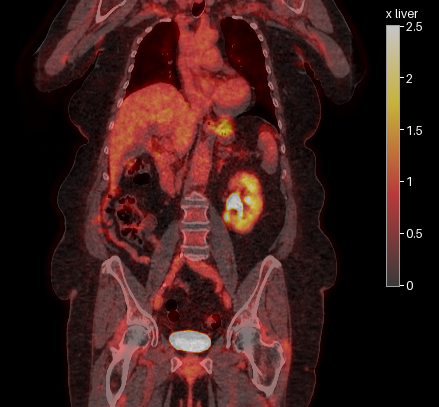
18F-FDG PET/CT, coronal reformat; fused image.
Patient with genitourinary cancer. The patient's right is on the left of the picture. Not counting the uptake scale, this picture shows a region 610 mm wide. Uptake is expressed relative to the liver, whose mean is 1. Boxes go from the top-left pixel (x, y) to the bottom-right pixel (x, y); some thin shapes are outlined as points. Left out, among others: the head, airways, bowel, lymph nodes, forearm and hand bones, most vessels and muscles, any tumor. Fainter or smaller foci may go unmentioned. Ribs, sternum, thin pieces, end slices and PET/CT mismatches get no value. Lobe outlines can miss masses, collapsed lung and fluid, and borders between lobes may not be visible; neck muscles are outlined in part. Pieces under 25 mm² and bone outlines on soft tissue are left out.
The plane lies in the middle of the trunk.
Left adrenal: (218, 163) to (225, 172). Bladder (175, 338) to (207, 350): peak above the display maximum of 2.5 x liver. Left kidney (226, 173) to (262, 235): about 1.4 x liver. Liver, (109, 85) to (196, 189) and (164, 155) to (175, 163), here 1.0 times the whole liver's mean. Lower lobe of the left lung at (244, 105) to (277, 129). Lower lobe of the right lung at (126, 81) to (157, 97). Middle lobe of the right lung, (130, 63) to (179, 88), about 0.3 x liver. Upper lobe of the left lung, (220, 19) to (272, 106), about 0.3 x liver. The upper lobe of the right lung is at (135, 23) to (178, 68), about 0.3 x liver. The spleen is at (256, 132) to (277, 175), about 0.6 x liver. Stomach with its contents (209, 129) to (234, 145): about 0.8 x liver. Left lobe of the thyroid at (207, 0) to (213, 5). Right lobe of the thyroid: (189, 0) to (192, 3). Heart muscle outline (229, 78) (244, 79) (250, 89) (250, 99) (248, 106) (235, 116) (220, 116) (215, 113) (214, 105) (221, 111) (231, 111) (239, 107) (245, 97) (243, 86) (238, 82) (226, 82): about 0.5 x liver. Left atrium at (212, 85) to (220, 100). Right atrium (184, 83) to (207, 109): about 0.9 x liver. Left ventricle (215, 83) to (244, 110): about 0.9 x liver. Aorta, (186, 31) to (217, 75) and (193, 146) to (209, 183) and (199, 79) to (210, 91), about 0.9 x liver. Right iliac artery at outline (172, 269) (175, 272) (172, 282) (166, 285) (160, 296) (157, 298) (155, 294) (160, 289) (165, 278) (167, 277) (168, 272). Left iliac vein, (188, 261) to (215, 279) and (223, 291) to (231, 308), about 0.9 x liver. The right common iliac vein is at (173, 255) to (182, 271), about 1.0 x liver. Right iliac vein at (154, 297) to (161, 308). IVC, (190, 107) to (203, 125) and (176, 173) to (181, 191) and (179, 154) to (184, 157), about 0.9 x liver. Portal or splenic vein at (159, 138) to (172, 151) and (232, 152) to (238, 156) and (222, 154) to (227, 157). Pulmonary artery (200, 50) to (220, 69): about 0.9 x liver. Left gluteus medius, (267, 269) to (286, 336), about 0.3 x liver. Right gluteus medius (94, 278) to (113, 337): about 0.3 x liver. Left gluteus minimus (258, 293) to (273, 339): about 0.4 x liver. Right gluteus minimus (112, 281) to (124, 325): about 0.3 x liver. The left iliopsoas muscle is at outline (211, 208) (214, 208) (225, 225) (231, 244) (231, 251) (233, 252) (236, 286) (238, 287) (243, 282) (250, 269) (258, 268) (259, 271) (254, 289) (246, 301) (236, 309) (232, 296) (220, 280) (213, 257), about 0.2 x liver. Right iliopsoas muscle outline (172, 224) (176, 225) (177, 238) (166, 274) (154, 293) (149, 311) (144, 311) (132, 292) (132, 288) (126, 282) (125, 268) (129, 269) (139, 283) (146, 284) (149, 279) (155, 246) (161, 241) (163, 234) (167, 232): about 0.2 x liver. Left iliac bone and acetabulum outline (268, 255) (277, 259) (280, 267) (271, 269) (260, 291) (255, 312) (259, 327) (256, 330) (243, 328) (236, 334) (232, 334) (230, 345) (226, 347) (228, 326) (238, 310) (245, 304) (252, 291) (255, 290) (260, 276) (261, 262): about 0.4 x liver. Left pubis at (200, 357) to (211, 372). Right iliac bone and acetabulum, outline (114, 255) (119, 258) (125, 282) (137, 300) (137, 304) (151, 316) (157, 326) (158, 342) (154, 346) (151, 345) (152, 337) (150, 334) (147, 334) (142, 328) (132, 328) (129, 324) (126, 324) (128, 306) (126, 305) (121, 285) (109, 271) (107, 273) (102, 268) (103, 262), about 0.4 x liver. The right pubis is at (171, 356) to (181, 371). Left femur (233, 328) to (283, 396): about 0.3 x liver. The right femur is at (106, 325) to (149, 406), about 0.2 x liver. Left humerus, (281, 0) to (304, 14), about 0.4 x liver. Right humerus, (97, 0) to (125, 21), about 0.4 x liver. The vertebrae (parts of four levels) are at (190, 193) to (200, 200) and (184, 205) to (207, 223) and (183, 228) to (206, 248) and (185, 255) to (205, 260), about 0.6 x liver. Right ribs at (160, 18) to (170, 21) and (145, 26) to (151, 33) and (138, 38) to (142, 43) and (132, 51) to (135, 56) and (129, 64) to (132, 72) and (123, 81) to (128, 87) and (118, 98) to (122, 106) and (109, 122) to (113, 129) and (104, 146) to (107, 153) and (103, 173) to (108, 179). Left ribs at (232, 16) to (241, 18) and (250, 23) to (256, 28) and (258, 35) to (263, 40) and (263, 50) to (266, 56) and (266, 66) to (270, 72) and (268, 82) to (272, 88) and (273, 98) to (277, 106) and (278, 120) to (280, 128) and (281, 145) to (284, 151) and (283, 170) to (285, 178).
Increased uptake in or close to the left kidney lies at (226, 193) to (242, 217), (245, 196) to (253, 205) and (249, 184) to (253, 189); brightest of these: peak above the display maximum of 2.5 x liver. The bladder's area of uptake on PET is larger than its outline on the CT.